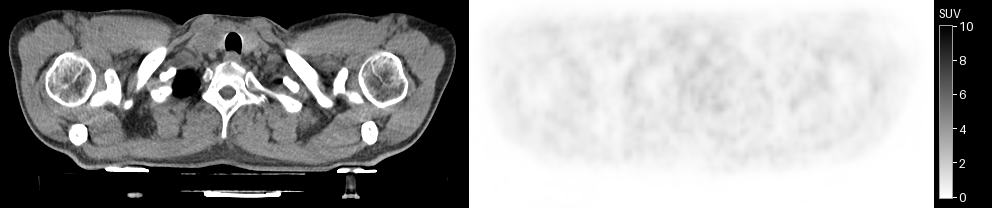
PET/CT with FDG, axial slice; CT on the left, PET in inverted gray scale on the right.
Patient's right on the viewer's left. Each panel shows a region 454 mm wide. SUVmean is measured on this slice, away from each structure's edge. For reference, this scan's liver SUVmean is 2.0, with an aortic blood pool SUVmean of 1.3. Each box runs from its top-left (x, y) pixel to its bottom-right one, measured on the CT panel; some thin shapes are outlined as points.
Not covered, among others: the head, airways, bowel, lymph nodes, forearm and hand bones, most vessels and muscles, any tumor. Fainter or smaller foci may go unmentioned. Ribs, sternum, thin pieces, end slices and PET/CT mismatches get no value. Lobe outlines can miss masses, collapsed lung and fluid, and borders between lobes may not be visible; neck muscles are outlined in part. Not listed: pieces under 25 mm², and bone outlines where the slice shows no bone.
Lower neck and top of the chest.
Anatomy and uptake:
Right upper lobe: (174, 74) to (198, 95)
Left thyroid lobe: (239, 29) to (259, 54); SUVmean 1.4, below the liver
Right thyroid lobe: (214, 28) to (238, 49)
Left deep back muscles: (231, 108) to (264, 139); SUVmean 0.9
Right deep back muscles: (188, 105) to (219, 136); SUVmean 1.0
Left clavicle: outline (287, 49) (296, 53) (316, 73) (319, 88) (334, 102) (332, 105) (319, 103) (289, 62) (285, 53); SUVmean 0.6
Right clavicle: (137, 47) to (166, 89) and (123, 100) to (131, 107); SUVmean 0.6
Left humerus: (358, 52) to (407, 107); SUVmean 0.6
Right humerus: (45, 52) to (95, 107); SUVmean 0.6
Left scapula: (330, 68) to (365, 105) and (361, 121) to (377, 143); SUVmean 0.9
Right scapula: (86, 70) to (123, 107) and (69, 124) to (87, 145); SUVmean 1.1
Vertebrae (parts of two levels): (232, 62) to (245, 72) and outline (217, 72) (239, 76) (247, 92) (263, 99) (260, 104) (240, 104) (226, 119) (223, 137) (223, 116) (201, 97); SUVmean 1.4
Right ribs: (160, 68) to (175, 81) and (152, 86) to (171, 101)
Left ribs: (246, 73) to (268, 92) and (283, 77) to (298, 92) and (272, 94) to (301, 112)